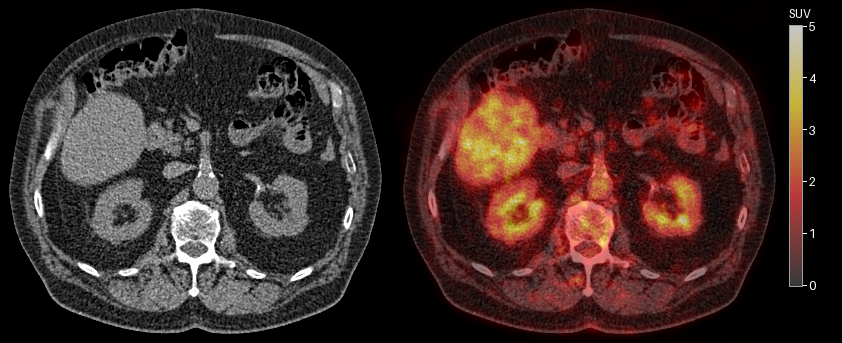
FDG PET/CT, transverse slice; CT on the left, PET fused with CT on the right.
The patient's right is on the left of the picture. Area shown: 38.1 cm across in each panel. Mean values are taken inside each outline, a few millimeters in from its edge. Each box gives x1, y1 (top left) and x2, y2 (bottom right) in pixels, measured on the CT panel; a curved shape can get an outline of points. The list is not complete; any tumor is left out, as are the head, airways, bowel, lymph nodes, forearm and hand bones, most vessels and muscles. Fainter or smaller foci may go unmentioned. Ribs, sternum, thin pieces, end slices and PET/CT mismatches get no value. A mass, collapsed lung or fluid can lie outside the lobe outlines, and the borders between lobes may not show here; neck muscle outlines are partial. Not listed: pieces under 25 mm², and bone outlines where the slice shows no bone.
The slice passes through the abdomen.
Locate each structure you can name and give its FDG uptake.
Left kidney x1=248 y1=175 x2=308 y2=235: SUVmean 2.5, similar to the liver. The right kidney is at x1=91 y1=178 x2=151 y2=243, SUVmean 2.5, similar to the liver. Liver x1=61 y1=93 x2=144 y2=184: SUVmean 2.8. The pancreas is at x1=162 y1=121 x2=192 y2=155, SUVmean 1.3, below the liver. Aorta, x1=193 y1=173 x2=218 y2=198, SUVmean 2.4, similar to the liver. The inferior vena cava is at x1=162 y1=161 x2=186 y2=177, SUVmean 1.2, below the liver. Left deep back muscles, x1=201 y1=269 x2=272 y2=312, SUVmean 0.9. Right deep back muscles, x1=113 y1=267 x2=187 y2=308, SUVmean 0.9. The left psoas is at x1=224 y1=233 x2=232 y2=249. Right psoas at x1=156 y1=225 x2=166 y2=246. The vertebra is at outline 188,201 200,202 217,210 220,229 212,249 216,255 234,264 218,263 214,258 199,263 195,273 195,288 198,290 195,295 188,292 193,284 192,265 179,260 176,252 178,250 195,259 206,253 208,247 201,241 192,240 178,246 172,234 173,210, SUVmean 2.2. Right ribs: x1=35 y1=190 x2=41 y2=215 and x1=78 y1=262 x2=98 y2=275 and x1=118 y1=269 x2=137 y2=275. Left ribs: x1=345 y1=153 x2=355 y2=171 and x1=344 y1=207 x2=352 y2=227 and x1=292 y1=267 x2=312 y2=280 and x1=247 y1=270 x2=264 y2=277.
On PET there is increased uptake at x1=286 y1=218 x2=291 y2=222, in or next to the left kidney (peak SUV 4.7 in this picture).